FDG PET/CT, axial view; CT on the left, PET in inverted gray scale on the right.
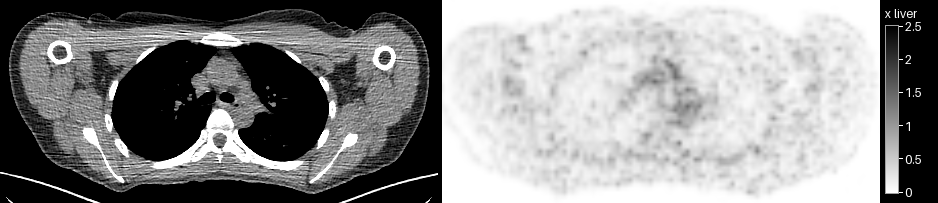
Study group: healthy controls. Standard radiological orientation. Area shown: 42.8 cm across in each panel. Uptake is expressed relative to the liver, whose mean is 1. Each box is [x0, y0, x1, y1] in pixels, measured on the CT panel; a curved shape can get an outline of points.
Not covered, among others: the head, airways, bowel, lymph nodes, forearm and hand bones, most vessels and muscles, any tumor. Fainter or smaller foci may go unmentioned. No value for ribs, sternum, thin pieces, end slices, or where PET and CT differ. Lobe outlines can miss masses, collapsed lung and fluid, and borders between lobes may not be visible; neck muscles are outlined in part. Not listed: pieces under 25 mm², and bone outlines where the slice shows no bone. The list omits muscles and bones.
The slice passes through the chest.
Left lower lobe, [239, 121, 317, 160], mean uptake 0.3 times the liver's. Right lower lobe: outline 207,115 194,143 180,154 164,160 150,160 133,152 146,145 183,138. Left upper lobe [233, 42, 327, 138]: mean uptake 0.2 times the liver's. Right upper lobe [112, 41, 215, 151]: mean uptake 0.2 times the liver's. Aorta, [207, 59, 237, 86] and [233, 105, 254, 127], mean uptake 0.8 times the liver's. Pulmonary artery: [240, 79, 259, 110].